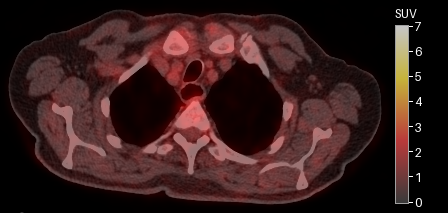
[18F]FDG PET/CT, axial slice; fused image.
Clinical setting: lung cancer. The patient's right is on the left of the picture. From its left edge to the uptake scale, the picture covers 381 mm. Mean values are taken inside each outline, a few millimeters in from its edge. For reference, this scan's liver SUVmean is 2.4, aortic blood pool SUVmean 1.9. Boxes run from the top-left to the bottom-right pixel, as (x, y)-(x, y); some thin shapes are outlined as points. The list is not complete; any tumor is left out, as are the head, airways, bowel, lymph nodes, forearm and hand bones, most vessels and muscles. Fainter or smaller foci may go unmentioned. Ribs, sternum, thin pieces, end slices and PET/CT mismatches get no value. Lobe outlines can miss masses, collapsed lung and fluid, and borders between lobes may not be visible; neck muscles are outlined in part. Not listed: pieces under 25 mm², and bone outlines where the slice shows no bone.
Chest.
The upper lobe of the left lung is at (205, 63)-(281, 152), mean SUV 0.3, well below the liver. Upper lobe of the right lung, (110, 66)-(181, 143), mean SUV 0.3, well below the liver. Left paraspinal muscles, (196, 150)-(223, 172), mean SUV 1.0. Right paraspinal muscles (158, 147)-(186, 168): mean SUV 0.8. Left clavicle (210, 33)-(233, 53): mean SUV 1.5. The right clavicle is at (163, 31)-(187, 54), mean SUV 2.0. Left scapula at outline (315, 128) (330, 129) (331, 134) (318, 140) (303, 162) (302, 170) (307, 183) (305, 187) (297, 188) (299, 172) (293, 167) (281, 165) (265, 169) (276, 162) (297, 162) (311, 148). Right scapula, outline (54, 104) (71, 108) (74, 133) (82, 141) (100, 148) (103, 155) (89, 147) (77, 145) (72, 151) (71, 167) (63, 165) (69, 138) (66, 121) (53, 110), mean SUV 1.0. The vertebrae (parts of two levels) are at (176, 103)-(209, 129) and (175, 133)-(184, 140) and (198, 136)-(207, 142) and outline (175, 138) (183, 139) (192, 144) (206, 143) (195, 152) (191, 172) (188, 171) (190, 164) (188, 163) (187, 153) (184, 147) (176, 142) and (158, 144)-(171, 152) and (208, 147)-(223, 159), mean SUV 2.0. Right ribs: (119, 58)-(146, 83) and (102, 98)-(109, 115) and (144, 133)-(169, 151) and (108, 135)-(120, 146). Left ribs: (241, 35)-(267, 77) and (282, 103)-(291, 120) and outline (210, 130) (228, 148) (239, 155) (254, 160) (254, 162) (241, 162) (226, 157) (210, 137) and (268, 138)-(283, 152).